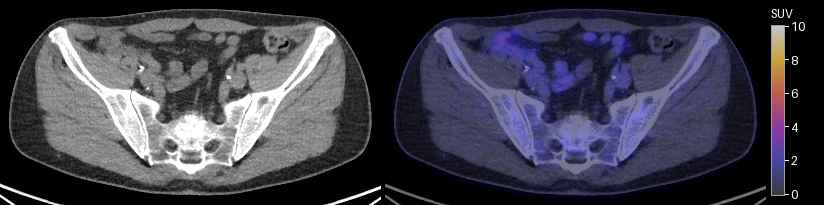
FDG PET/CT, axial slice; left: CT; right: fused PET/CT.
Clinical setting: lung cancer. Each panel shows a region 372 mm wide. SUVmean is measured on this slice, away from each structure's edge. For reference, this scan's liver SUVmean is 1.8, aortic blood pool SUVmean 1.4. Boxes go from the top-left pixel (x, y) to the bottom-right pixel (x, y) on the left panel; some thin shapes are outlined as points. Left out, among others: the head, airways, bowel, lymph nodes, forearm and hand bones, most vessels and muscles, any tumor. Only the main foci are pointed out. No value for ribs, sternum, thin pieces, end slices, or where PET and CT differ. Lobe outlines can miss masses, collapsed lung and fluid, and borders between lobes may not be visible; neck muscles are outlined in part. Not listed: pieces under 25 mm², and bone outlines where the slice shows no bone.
Pelvic level.
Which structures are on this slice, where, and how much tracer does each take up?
The left iliac artery is at (237, 63) to (242, 69). The right iliac artery is at (137, 66) to (143, 74). The left iliac vein is at (228, 70) to (245, 88), mean SUV 1.5, below the liver. Right iliac vein at (140, 71) to (155, 84). Left paraspinal muscles: (204, 167) to (217, 178). Right paraspinal muscles: (159, 164) to (183, 176). Left gluteus maximus, (234, 118) to (334, 179), mean SUV 0.6. Right gluteus maximus (44, 116) to (151, 180): mean SUV 0.6. Left gluteus medius, outline (333, 56) (337, 56) (342, 64) (341, 90) (335, 103) (302, 122) (272, 132) (277, 119) (322, 76), mean SUV 0.7. Right gluteus medius, (36, 63) to (113, 132), mean SUV 0.7. Left gluteus minimus, outline (322, 59) (325, 59) (325, 65) (319, 76) (304, 91) (286, 102) (285, 98) (291, 90), mean SUV 0.9. Right gluteus minimus, outline (51, 48) (98, 98) (100, 106) (59, 77), mean SUV 0.8. Left iliopsoas muscle, (243, 41) to (309, 91), mean SUV 0.6. Right iliopsoas muscle, (76, 47) to (136, 88), mean SUV 0.7. Left iliac bone outline (321, 26) (334, 34) (333, 41) (311, 70) (283, 96) (254, 143) (237, 159) (240, 128) (251, 96) (273, 90) (286, 80) (307, 54) (316, 29): mean SUV 1.2. The right iliac bone is at outline (59, 27) (65, 30) (81, 63) (94, 77) (108, 88) (129, 91) (129, 100) (143, 135) (139, 153) (116, 126) (104, 100) (72, 71) (58, 46) (52, 42) (49, 34), mean SUV 1.2. The sacrum is at (131, 94) to (249, 173), mean SUV 1.2.